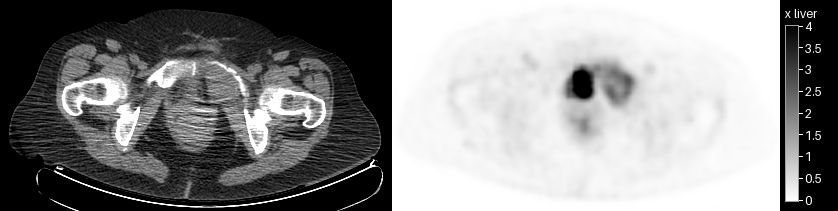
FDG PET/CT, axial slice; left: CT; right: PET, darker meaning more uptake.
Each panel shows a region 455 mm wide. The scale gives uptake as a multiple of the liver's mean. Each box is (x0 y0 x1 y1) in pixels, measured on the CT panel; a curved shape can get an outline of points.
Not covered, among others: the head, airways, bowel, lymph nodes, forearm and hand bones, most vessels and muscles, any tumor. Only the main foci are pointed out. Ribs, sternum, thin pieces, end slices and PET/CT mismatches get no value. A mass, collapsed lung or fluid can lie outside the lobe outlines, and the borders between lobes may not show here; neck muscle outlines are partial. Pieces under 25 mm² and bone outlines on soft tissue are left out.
Pelvis.
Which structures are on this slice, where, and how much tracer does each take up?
The urinary bladder is at (177 60 213 93), peak over 4 x liver, where the scale ends. Left femoral artery at (255 64 261 71). The right femoral artery is at (130 55 138 63). Left femoral vein: (247 65 255 74). The right femoral vein is at (138 61 146 68). Left gluteus maximus outline 319,132 319,141 302,159 290,166 253,180 232,185 222,183 221,177 225,172 248,165 285,143: mean uptake 0.2 times the liver's. Right gluteus maximus outline 73,122 96,130 123,150 155,160 166,169 166,175 157,179 100,161 86,148 75,131: mean uptake 0.2 times the liver's. Right gluteus medius: (62 71 70 80). Left iliopsoas, (264 65 291 84), mean uptake 0.2 times the liver's. The right iliopsoas is at (109 55 129 73), mean uptake 0.3 times the liver's. Left ischium, (244 108 268 154), mean uptake 0.5 times the liver's. The left superior pubic ramus is at outline 211,60 215,60 232,69 241,79 245,93 242,92 237,81 230,74 215,65 210,65 208,63. Right ischium (115 108 139 146): mean uptake 0.5 times the liver's. The right pubic bone is at (148 61 191 87), mean uptake 0.4 times the liver's. Left femur, (258 86 325 127), mean uptake 0.2 times the liver's. Right femur, (62 76 127 115), mean uptake 0.3 times the liver's.
Further areas of uptake in the abdomen or pelvis: (218 69 240 96) and (214 86 225 100); brightest of these: peak uptake 2.7 times the liver's mean.